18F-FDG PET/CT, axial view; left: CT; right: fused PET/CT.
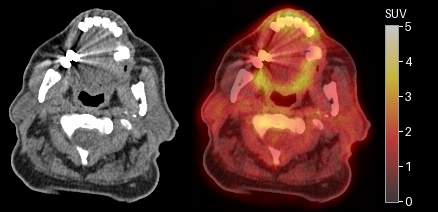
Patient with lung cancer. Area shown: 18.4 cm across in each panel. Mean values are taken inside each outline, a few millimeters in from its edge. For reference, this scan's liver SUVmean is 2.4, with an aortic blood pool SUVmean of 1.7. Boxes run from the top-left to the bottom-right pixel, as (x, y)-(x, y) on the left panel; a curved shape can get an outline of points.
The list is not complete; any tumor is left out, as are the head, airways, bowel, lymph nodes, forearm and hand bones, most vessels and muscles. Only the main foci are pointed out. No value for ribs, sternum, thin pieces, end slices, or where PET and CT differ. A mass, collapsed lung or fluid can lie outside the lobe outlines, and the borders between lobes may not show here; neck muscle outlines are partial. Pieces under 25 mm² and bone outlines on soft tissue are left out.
Level of the upper cervical spine.
| Structure | Location |
|---|---|
| cervical vertebrae (parts of two levels) | (63, 115)-(101, 134) and (62, 117)-(67, 125) and (103, 118)-(112, 133) and (120, 120)-(130, 128) and (79, 149)-(87, 163) |
A focus of increased uptake lies at the level of the upper neck, over 4 cm in front of the spine, at (84, 11)-(124, 35); SUV up to 4.1 here. There is a focus of increased uptake at the level of the upper neck, left of the midline, in front of the spine (SUV up to 3.8 here), at (99, 74)-(116, 89).